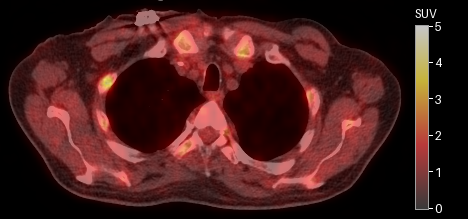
FDG PET/CT, transverse slice; PET fused with CT.
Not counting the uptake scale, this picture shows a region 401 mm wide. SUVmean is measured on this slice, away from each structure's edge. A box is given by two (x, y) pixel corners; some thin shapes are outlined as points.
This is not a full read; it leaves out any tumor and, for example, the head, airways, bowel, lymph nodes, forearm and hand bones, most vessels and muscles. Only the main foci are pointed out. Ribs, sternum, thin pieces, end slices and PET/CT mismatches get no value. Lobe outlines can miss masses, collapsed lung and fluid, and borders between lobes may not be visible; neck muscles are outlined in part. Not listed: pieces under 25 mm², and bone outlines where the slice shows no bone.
The slice passes through the chest.
| Structure | Location | Uptake |
|---|---|---|
| left upper lobe | (225, 64)-(307, 158) | SUVmean 0.5 |
| right upper lobe | (108, 59)-(202, 151) | SUVmean 0.5 |
| left deep back muscles | (211, 153)-(237, 177) | SUVmean 0.9 |
| right deep back muscles | (169, 152)-(201, 174) | SUVmean 1.0 |
| left clavicle | (232, 35)-(254, 56) | SUVmean 2.3 |
| right clavicle | (172, 30)-(198, 52) | SUVmean 2.1 |
| left scapula | outline (357, 118) (360, 123) (345, 131) (339, 149) (319, 166) (313, 178) (319, 184) (317, 186) (308, 187) (302, 182) (275, 185) (291, 170) (315, 169) (340, 143) (342, 122) | - |
| right scapula | outline (50, 106) (67, 112) (71, 139) (84, 159) (121, 167) (130, 186) (107, 174) (94, 173) (89, 183) (78, 179) (86, 170) (84, 161) (70, 143) (63, 122) (48, 116) | - |
| sternum | (223, 29)-(236, 41) and (197, 28)-(209, 38) | - |
| vertebrae (parts of two levels) | (194, 101)-(225, 129) and (174, 133)-(201, 157) and (212, 136)-(225, 144) and (223, 147)-(236, 163) | SUVmean 1.6 |
| right ribs | (143, 41)-(165, 57) and (98, 75)-(116, 92) and (98, 112)-(108, 131) and (171, 122)-(192, 149) and (109, 142)-(144, 161) | - |
| left ribs | (266, 45)-(290, 66) and (306, 90)-(319, 114) and (300, 130)-(313, 151) and outline (231, 140) (249, 158) (257, 161) (275, 164) (293, 161) (285, 171) (277, 174) (265, 171) (239, 160) | - |